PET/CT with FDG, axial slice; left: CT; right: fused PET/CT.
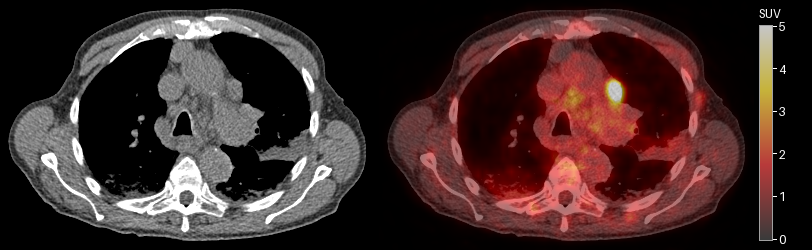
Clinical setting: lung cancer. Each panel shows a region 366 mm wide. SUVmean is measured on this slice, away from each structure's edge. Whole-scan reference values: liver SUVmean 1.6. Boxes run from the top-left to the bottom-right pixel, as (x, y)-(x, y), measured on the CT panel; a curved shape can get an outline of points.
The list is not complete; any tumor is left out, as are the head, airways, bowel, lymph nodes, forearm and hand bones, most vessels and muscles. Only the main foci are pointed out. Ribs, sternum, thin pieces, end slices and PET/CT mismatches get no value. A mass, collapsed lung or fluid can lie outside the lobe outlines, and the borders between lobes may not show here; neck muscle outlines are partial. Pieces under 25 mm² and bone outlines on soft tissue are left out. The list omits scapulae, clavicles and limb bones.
Chest.
The left lower lobe is at (218, 159)-(264, 199). Right lower lobe: (143, 170)-(169, 190). The left upper lobe is at (211, 34)-(309, 191), SUVmean 0.6, well below the liver. Right upper lobe, (79, 39)-(177, 193), SUVmean 0.6, well below the liver. The aorta is at (184, 53)-(223, 93) and (199, 146)-(232, 182), SUVmean 1.4, similar to the liver. The pulmonary artery is at (218, 116)-(224, 127). The left deep back muscles are at (191, 214)-(221, 230), SUVmean 0.9. Right deep back muscles (150, 211)-(180, 229): SUVmean 0.8. The sternum is at (177, 17)-(219, 38). Vertebrae (parts of two levels), (171, 157)-(200, 182) and (148, 185)-(223, 216) and (182, 217)-(187, 230), SUVmean 1.7. Right ribs at (110, 34)-(146, 62) and (70, 99)-(78, 122) and (73, 139)-(81, 164) and (87, 177)-(100, 195) and outline (167, 182) (171, 186) (170, 193) (150, 204) (143, 212) (118, 204) (125, 200) (154, 196) (164, 189). Left ribs at (302, 69)-(314, 92) and (310, 113)-(317, 136) and (292, 159)-(304, 179) and (203, 186)-(227, 208) and (245, 193)-(281, 210).
Focal uptake in the chest, left of the midline, next to the left upper lobe, at (226, 79)-(245, 109): peak above SUV 5, the top of the scale.